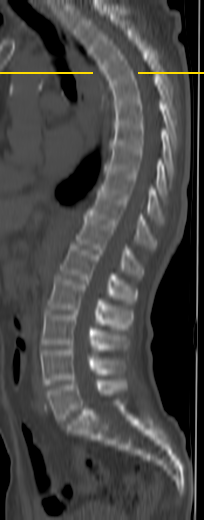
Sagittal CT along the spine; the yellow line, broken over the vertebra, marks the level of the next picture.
Level: T5.
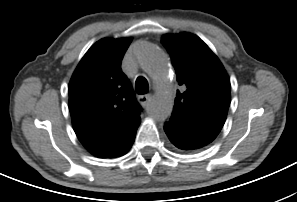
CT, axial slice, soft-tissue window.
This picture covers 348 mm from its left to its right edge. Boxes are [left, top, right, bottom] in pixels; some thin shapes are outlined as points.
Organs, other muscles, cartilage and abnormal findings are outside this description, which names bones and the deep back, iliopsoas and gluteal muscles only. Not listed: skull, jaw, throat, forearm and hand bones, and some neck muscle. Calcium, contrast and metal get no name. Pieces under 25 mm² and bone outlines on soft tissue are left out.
Labeled structures:
T5 vertebra: [136, 120, 159, 148] and [145, 163, 154, 172]
Part of T6: [120, 153, 144, 168] and [151, 153, 160, 163] and [162, 160, 176, 166]
Left 2nd rib: [198, 34, 215, 52]
Left 3rd rib: [231, 77, 236, 91]
Left 4th rib: [231, 99, 236, 111]
Left 5th rib: [223, 120, 231, 135]
Left 6th rib: [160, 145, 218, 162]
Right 2nd rib: [79, 40, 92, 59]
Right 3rd rib: [61, 84, 66, 96]
Right 4th rib: [62, 103, 67, 117]
Right 5th rib: [67, 127, 75, 143]
Right 6th rib: outline 134,147 136,149 134,156 115,165 93,164 84,159 87,157 117,159 129,153
Sternum: [125, 19, 165, 34]
Left scapula: outline 261,108 262,113 251,119 247,134 232,151 231,156 235,161 231,164 216,163 208,169 208,163 212,158 224,156 245,134 249,111
Right scapula: outline 36,119 50,122 54,143 75,163 88,168 92,179 85,173 71,175 65,173 69,168 68,160 54,147 48,131 35,124
Left deep back muscles: [155, 165, 177, 176]
Right deep back muscles: [123, 165, 145, 178]